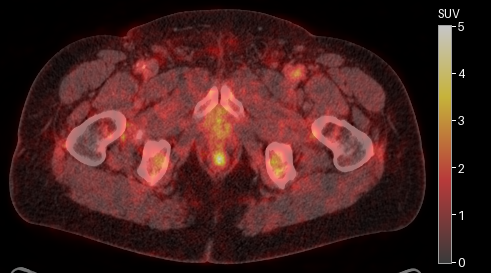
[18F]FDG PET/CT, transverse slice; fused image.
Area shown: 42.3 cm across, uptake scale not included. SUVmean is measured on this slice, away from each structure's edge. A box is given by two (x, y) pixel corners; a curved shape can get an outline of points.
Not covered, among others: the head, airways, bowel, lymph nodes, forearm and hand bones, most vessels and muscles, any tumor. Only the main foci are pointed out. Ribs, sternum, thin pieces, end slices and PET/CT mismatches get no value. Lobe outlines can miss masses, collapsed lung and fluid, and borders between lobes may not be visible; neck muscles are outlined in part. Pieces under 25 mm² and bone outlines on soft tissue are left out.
Pelvis.
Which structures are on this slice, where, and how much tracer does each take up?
Right femoral artery at (137, 61)-(145, 69). Left gluteus maximus, (241, 173)-(373, 234), mean SUV 0.7. Right gluteus maximus, (61, 164)-(188, 227), mean SUV 0.8. Left iliopsoas muscle (308, 76)-(343, 110): mean SUV 0.8. The right iliopsoas muscle is at (100, 73)-(136, 104), mean SUV 0.9. Left ischium, (266, 142)-(294, 187), mean SUV 2.1. Left pubis (221, 84)-(243, 121): mean SUV 1.8. Right ischium, (137, 139)-(170, 184), mean SUV 1.9. Right pubis, (192, 85)-(217, 121), mean SUV 1.7. Left femur, (311, 115)-(372, 171), mean SUV 0.9. Right femur (66, 110)-(126, 165): mean SUV 0.9.